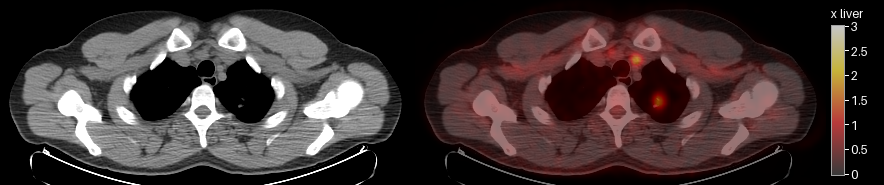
[18F]FDG PET/CT, transverse slice; CT on the left, PET fused with CT on the right.
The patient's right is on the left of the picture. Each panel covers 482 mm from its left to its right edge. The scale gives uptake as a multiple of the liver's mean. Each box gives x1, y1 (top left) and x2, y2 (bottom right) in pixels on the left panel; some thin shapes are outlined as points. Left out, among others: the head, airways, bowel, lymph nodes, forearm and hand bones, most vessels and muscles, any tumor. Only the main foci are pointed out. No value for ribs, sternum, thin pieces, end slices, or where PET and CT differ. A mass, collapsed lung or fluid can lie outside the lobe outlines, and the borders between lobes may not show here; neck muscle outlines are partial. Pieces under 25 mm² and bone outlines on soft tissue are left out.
Thoracic level.
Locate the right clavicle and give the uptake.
At x1=164 y1=29 x2=190 y2=50; mean uptake 0.5 times the liver's.
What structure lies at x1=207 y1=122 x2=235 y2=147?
Left deep back muscles, mean uptake 0.3 times the liver's.
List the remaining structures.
Left ribs: x1=247 y1=57 x2=259 y2=72 and x1=271 y1=79 x2=283 y2=98 and x1=266 y1=112 x2=284 y2=126
Right upper lobe: x1=133 y1=61 x2=200 y2=119; mean uptake 0.3 times the liver's
Left scapula: x1=304 y1=91 x2=347 y2=154; mean uptake 0.3 times the liver's
Left humerus: x1=334 y1=80 x2=363 y2=111; mean uptake 0.3 times the liver's
Left clavicle: x1=219 y1=28 x2=247 y2=50; mean uptake 0.4 times the liver's
Left upper lobe: x1=213 y1=61 x2=273 y2=121; mean uptake 0.2 times the liver's
Vertebra: outline 200,86 210,88 214,112 222,116 206,128 203,146 197,128 185,115 190,112 202,120 213,113 205,104 191,110 193,92
Right ribs: x1=151 y1=54 x2=164 y2=69 and x1=124 y1=76 x2=134 y2=92 and x1=119 y1=107 x2=134 y2=123
Right deep back muscles: x1=169 y1=121 x2=197 y2=148; mean uptake 0.3 times the liver's
Right humerus: x1=59 y1=92 x2=66 y2=99
Right scapula: x1=58 y1=90 x2=101 y2=154; mean uptake 0.4 times the liver's
Focal uptake in the chest, left of the midline, at x1=217 y1=56 x2=225 y2=63: peak uptake 1.8 times the liver's mean. There is a focus of increased uptake in the left lung field, in or next to the left upper lobe (peak uptake 1.6 times the liver's mean), at x1=241 y1=97 x2=246 y2=105.